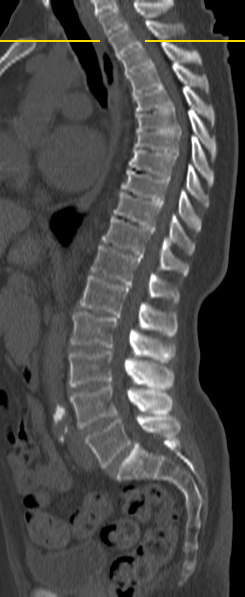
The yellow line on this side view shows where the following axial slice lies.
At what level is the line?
Level: T2.
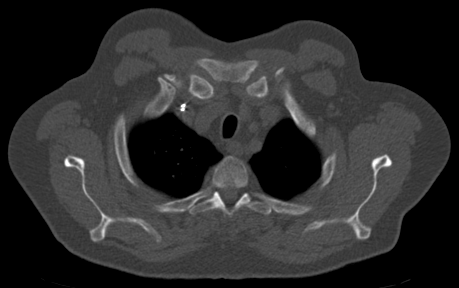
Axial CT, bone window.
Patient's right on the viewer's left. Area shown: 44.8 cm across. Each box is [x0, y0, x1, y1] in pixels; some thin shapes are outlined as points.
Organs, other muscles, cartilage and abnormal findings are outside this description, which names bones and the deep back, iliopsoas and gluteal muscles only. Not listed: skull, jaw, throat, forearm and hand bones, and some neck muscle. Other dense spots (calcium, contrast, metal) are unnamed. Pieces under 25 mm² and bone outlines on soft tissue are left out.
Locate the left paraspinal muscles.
At [234, 210, 271, 238].
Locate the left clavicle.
At [246, 75, 268, 97].
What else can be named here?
Right rib 1: [145, 75, 179, 115]
Sternum: [195, 58, 259, 82]
Right rib 2: [115, 118, 136, 184]
Left rib 1: outline 285,90 298,105 302,117 315,127 315,134 309,135 295,123 285,104 and [275, 68, 282, 74]
T2: [212, 156, 247, 186]
Left scapula: outline 384,154 390,158 391,164 378,172 375,190 359,212 360,221 370,229 367,237 358,238 349,225 308,229 317,220 342,221 350,216 371,191 372,160
Left rib 2: [322, 155, 335, 186]
Right clavicle: [188, 73, 213, 98]
Left rib 3: outline 256,194 288,204 310,207 306,212 299,214 277,212
Right scapula: outline 68,155 83,160 86,191 105,214 114,218 140,218 151,231 134,223 112,223 103,238 92,239 90,231 98,225 101,216 82,189 80,173 64,164
Part of T3: [189, 192, 224, 214] and [235, 193, 270, 214]
Right rib 3: outline 208,187 210,187 208,194 185,211 159,211 159,205 187,198
Right paraspinal muscles: [185, 210, 224, 238]